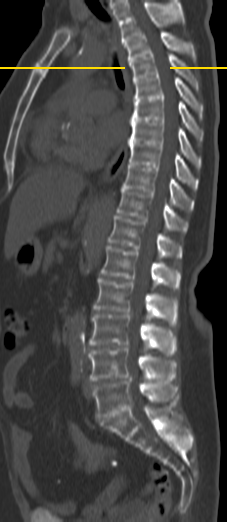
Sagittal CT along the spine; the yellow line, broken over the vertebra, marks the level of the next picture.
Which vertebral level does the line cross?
Level: T5.
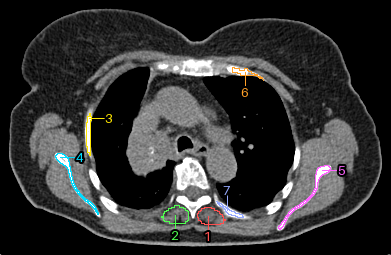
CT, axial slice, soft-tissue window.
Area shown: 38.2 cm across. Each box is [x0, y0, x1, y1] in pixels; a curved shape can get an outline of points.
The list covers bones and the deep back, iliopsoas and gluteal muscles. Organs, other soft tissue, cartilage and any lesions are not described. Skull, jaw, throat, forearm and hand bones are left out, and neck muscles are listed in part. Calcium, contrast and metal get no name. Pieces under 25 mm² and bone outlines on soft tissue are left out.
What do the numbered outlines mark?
1: left deep back muscles
2: right deep back muscles
3: right 3rd rib
4: right scapula
5: left scapula
6: left 2nd rib
7: left 6th rib
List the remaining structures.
T5 vertebra: [175, 157, 208, 189] and [177, 196, 210, 217]
Left 3rd rib: [294, 148, 299, 169]
Left 4th rib: [283, 184, 291, 198]
Left 5th rib: [266, 202, 279, 213]
Right 4th rib: [91, 170, 99, 189]
Right 5th rib: [101, 198, 117, 212]
Sternum: [179, 60, 213, 76]